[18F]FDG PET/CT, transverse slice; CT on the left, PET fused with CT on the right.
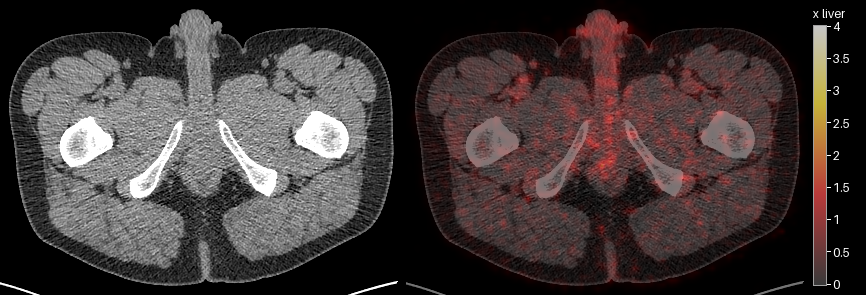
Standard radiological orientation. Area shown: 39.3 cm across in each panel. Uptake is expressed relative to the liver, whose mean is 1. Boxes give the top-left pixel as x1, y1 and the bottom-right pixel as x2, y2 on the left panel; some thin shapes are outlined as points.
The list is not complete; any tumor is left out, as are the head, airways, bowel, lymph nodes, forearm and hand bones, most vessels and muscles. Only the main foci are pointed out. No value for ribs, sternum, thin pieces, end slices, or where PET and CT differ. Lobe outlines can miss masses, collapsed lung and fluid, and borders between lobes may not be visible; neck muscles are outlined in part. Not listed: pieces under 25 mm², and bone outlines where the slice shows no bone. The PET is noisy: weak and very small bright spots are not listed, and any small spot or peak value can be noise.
Pelvic level.
| Structure | Location | Uptake |
|---|---|---|
| left gluteus maximus | x1=229 y1=166 x2=360 y2=256 | mean uptake 0.2 times the liver's |
| right gluteus maximus | x1=47 y1=175 x2=178 y2=262 | mean uptake 0.2 times the liver's |
| left iliopsoas | x1=298 y1=102 x2=308 y2=113 | - |
| left inferior pubic (ischiopubic) ramus and ischium | outline 219,120 228,126 232,138 250,160 275,171 271,193 264,194 253,187 222,141 | mean uptake 0.3 times the liver's |
| right inferior pubic (ischiopubic) ramus and ischium | outline 178,122 181,130 177,144 161,169 157,184 145,196 133,196 130,182 158,159 | mean uptake 0.2 times the liver's |
| left femur | x1=295 y1=110 x2=348 y2=158 | mean uptake 0.2 times the liver's |
| right femur | x1=59 y1=117 x2=111 y2=167 | mean uptake 0.2 times the liver's |